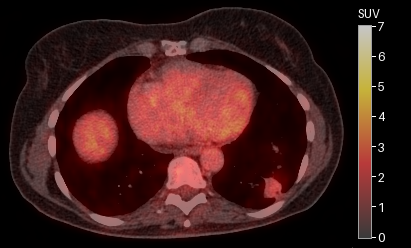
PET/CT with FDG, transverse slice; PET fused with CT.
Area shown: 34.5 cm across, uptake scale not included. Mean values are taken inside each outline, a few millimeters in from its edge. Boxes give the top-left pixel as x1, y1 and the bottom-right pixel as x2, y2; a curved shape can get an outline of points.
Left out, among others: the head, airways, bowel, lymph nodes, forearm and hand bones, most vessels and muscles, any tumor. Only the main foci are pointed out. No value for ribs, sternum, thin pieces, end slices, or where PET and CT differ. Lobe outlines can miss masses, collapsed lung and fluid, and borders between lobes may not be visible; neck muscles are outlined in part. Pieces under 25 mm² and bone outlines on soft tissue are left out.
Level of the lung bases and upper abdomen.
Liver, x1=75 y1=114 x2=114 y2=158, SUVmean 2.8. The left lower lobe is at x1=212 y1=108 x2=305 y2=207, SUVmean 0.7, well below the liver. The right lower lobe is at x1=55 y1=108 x2=171 y2=215, SUVmean 0.8, well below the liver. Right middle lobe x1=64 y1=56 x2=148 y2=115: SUVmean 0.5, well below the liver. Left upper lobe, outline 206,51 240,54 265,68 286,85 302,109 290,107 254,123 252,118 261,95 255,82 242,70 226,64 189,58 190,54, SUVmean 0.5, well below the liver. Myocardium outline 229,68 242,71 254,82 256,106 245,129 237,137 213,140 210,134 229,130 243,117 249,97 243,79 236,75 220,78 188,113 184,112 183,104 190,91 204,79: SUVmean 2.3, below the liver. Left atrium x1=177 y1=118 x2=208 y2=138: SUVmean 2.5, similar to the liver. Right atrium, x1=127 y1=82 x2=182 y2=141, SUVmean 2.3, below the liver. Left ventricle, x1=189 y1=76 x2=248 y2=133, SUVmean 2.5, similar to the liver. The right ventricle is at x1=150 y1=61 x2=220 y2=107, SUVmean 2.1, below the liver. The aorta is at x1=200 y1=148 x2=223 y2=172, SUVmean 2.3, below the liver. Left deep back muscles, x1=192 y1=205 x2=234 y2=223, SUVmean 0.9. The right deep back muscles are at x1=143 y1=207 x2=182 y2=224, SUVmean 0.9. The sternum is at x1=163 y1=42 x2=185 y2=55. Vertebra x1=167 y1=158 x2=203 y2=187 and x1=164 y1=195 x2=206 y2=214: SUVmean 2.3. Right ribs at x1=63 y1=78 x2=83 y2=100 and x1=49 y1=111 x2=57 y2=127 and x1=49 y1=138 x2=55 y2=157 and x1=55 y1=173 x2=71 y2=200 and x1=92 y1=215 x2=123 y2=224. The left ribs are at x1=267 y1=67 x2=289 y2=84 and x1=298 y1=94 x2=308 y2=109 and x1=307 y1=122 x2=313 y2=141 and x1=297 y1=156 x2=306 y2=183 and x1=247 y1=202 x2=282 y2=217.